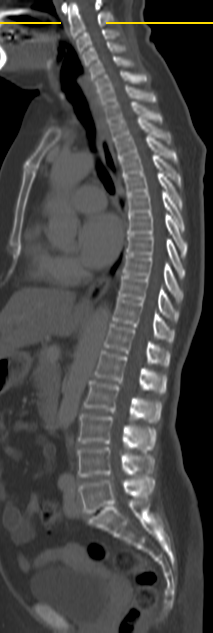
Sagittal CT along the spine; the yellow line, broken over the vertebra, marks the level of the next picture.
Level: C2.
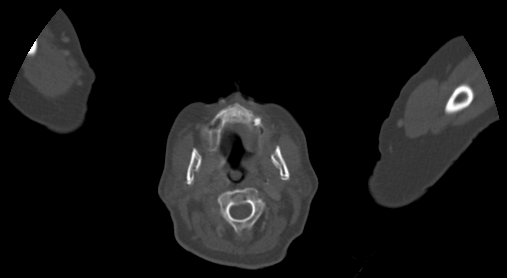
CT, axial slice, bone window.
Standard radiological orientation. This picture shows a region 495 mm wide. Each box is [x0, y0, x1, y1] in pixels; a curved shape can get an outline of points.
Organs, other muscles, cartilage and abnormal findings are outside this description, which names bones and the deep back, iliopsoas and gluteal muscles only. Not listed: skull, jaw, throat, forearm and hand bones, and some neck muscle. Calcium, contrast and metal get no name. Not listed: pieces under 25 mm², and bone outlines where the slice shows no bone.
C2 vertebra: [217, 189, 264, 234]. The left humerus is at [444, 82, 474, 115].